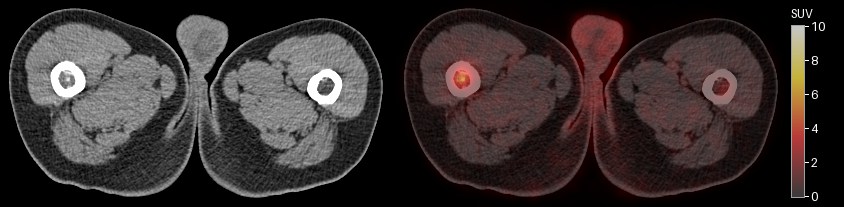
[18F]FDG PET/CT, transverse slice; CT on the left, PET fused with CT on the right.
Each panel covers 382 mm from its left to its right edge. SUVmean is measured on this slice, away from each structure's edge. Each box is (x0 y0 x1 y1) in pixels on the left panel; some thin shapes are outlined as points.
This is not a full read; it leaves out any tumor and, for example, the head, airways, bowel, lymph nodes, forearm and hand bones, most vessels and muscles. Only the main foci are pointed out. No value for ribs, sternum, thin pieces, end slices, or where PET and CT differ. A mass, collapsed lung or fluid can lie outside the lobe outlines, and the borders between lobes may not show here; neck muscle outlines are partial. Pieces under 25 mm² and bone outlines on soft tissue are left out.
Level of the upper thighs, below the pelvic bones.
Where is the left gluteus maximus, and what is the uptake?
At (286 122 330 164); SUVmean about 0.5.
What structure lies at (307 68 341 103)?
Left femur, SUVmean about 1.1.
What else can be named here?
Right femur: (50 61 84 96)
Right gluteus maximus: (55 117 108 161); SUVmean about 0.5
A focus of increased uptake lies in the right femur, at (60 71 72 83); peak SUV 5.1 in this picture.